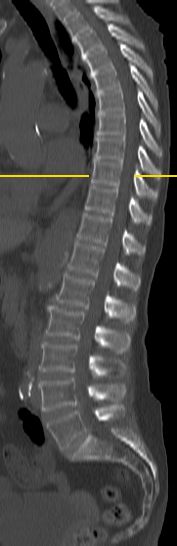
Sagittal CT along the spine; the yellow line, broken over the vertebra, marks the level of the next picture.
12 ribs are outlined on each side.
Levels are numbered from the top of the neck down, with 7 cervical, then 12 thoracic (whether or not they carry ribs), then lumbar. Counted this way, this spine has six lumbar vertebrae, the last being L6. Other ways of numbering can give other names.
Level: T10.
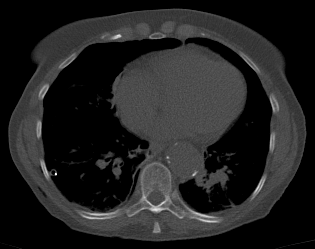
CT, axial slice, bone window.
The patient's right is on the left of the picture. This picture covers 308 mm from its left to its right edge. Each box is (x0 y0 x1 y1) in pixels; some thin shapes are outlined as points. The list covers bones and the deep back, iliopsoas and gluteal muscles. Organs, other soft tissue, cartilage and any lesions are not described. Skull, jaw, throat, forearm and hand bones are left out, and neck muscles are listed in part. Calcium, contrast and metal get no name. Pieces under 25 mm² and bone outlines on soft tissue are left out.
| Structure | Location |
|---|---|
| part of T9 | (153 222 160 232) |
| T10 vertebra | (127 163 183 218) |
| left 6th rib | (241 54 260 73) |
| left 7th rib | (270 96 278 113) |
| left 8th rib | (270 132 273 152) |
| left 9th rib | (250 176 264 201) |
| left 10th rib | (184 206 221 222) and (172 192 178 200) |
| right 6th rib | (59 54 75 68) |
| right 7th rib | (39 85 47 99) |
| right 8th rib | (37 122 41 138) |
| right 9th rib | (40 160 49 181) |
| right 10th rib | (79 208 123 219) |
| sternum | (146 32 163 38) |
| left deep back muscles | (161 214 196 230) |
| right deep back muscles | (116 213 152 228) |